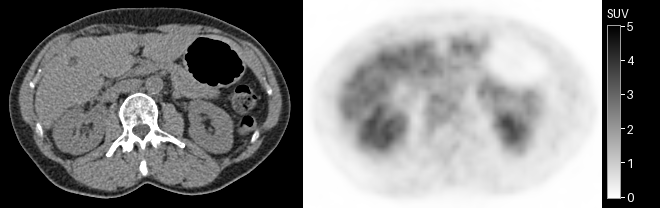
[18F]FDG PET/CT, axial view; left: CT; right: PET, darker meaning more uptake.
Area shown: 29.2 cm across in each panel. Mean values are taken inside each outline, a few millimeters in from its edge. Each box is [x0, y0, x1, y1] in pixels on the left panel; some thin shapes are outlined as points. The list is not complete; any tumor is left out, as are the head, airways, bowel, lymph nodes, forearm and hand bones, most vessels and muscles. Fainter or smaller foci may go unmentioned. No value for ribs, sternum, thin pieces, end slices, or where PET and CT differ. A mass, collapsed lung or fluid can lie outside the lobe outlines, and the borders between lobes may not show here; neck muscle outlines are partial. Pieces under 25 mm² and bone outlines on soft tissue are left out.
Abdomen.
Left kidney, [188, 100, 232, 153], SUVmean about 2.2. Right kidney [53, 106, 102, 153]: SUVmean about 3.0. The liver is at [34, 31, 195, 127], SUVmean about 2.2. Pancreas, outline 143,61 173,63 186,69 193,80 192,93 180,87 173,75 164,68 134,70, SUVmean about 1.6. Stomach, [182, 35, 243, 93], SUVmean about 0.3. Aorta [145, 75, 162, 91]: SUVmean about 1.5. Inferior vena cava [117, 78, 141, 91]: SUVmean about 1.6. Left deep back muscles, [150, 146, 215, 184], SUVmean about 0.6. The right deep back muscles are at [74, 152, 138, 187], SUVmean about 0.6. Left psoas [162, 103, 182, 133]: SUVmean about 0.9. Right psoas [105, 108, 119, 139]: SUVmean about 0.8. Vertebrae (parts of two levels), outline 134,94 152,98 161,113 158,128 183,146 169,139 150,138 143,147 135,140 126,149 120,144 111,155 107,155 125,129 120,108 and [140, 162, 146, 173], SUVmean about 1.8.